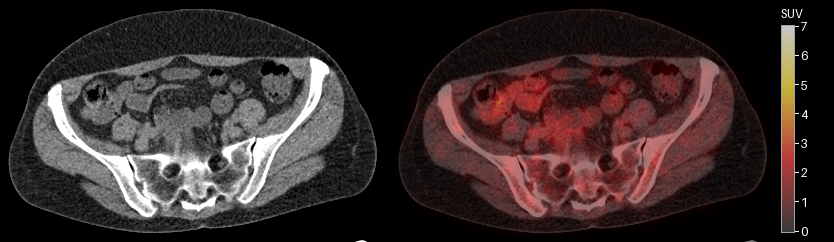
PET/CT with FDG, transverse slice; left: CT; right: fused PET/CT.
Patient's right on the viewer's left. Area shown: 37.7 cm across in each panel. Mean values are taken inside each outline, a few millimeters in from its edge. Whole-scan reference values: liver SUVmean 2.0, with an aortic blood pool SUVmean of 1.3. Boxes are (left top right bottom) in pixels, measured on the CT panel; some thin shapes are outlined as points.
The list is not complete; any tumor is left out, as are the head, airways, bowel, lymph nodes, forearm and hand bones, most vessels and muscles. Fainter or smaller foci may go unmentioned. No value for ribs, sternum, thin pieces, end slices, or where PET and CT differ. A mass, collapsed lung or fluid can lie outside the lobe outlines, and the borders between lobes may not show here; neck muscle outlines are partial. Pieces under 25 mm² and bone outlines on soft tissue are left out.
Pelvis.
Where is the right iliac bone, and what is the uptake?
Outline 56,84 62,87 60,100 66,120 78,137 100,153 121,158 128,156 126,160 132,171 132,181 154,208 151,215 143,215 130,206 109,167 59,130 49,106 49,91; mean SUV 1.5.
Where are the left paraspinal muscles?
At (207 204 228 214).
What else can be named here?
Right gluteus maximus: outline 81,182 108,190 134,214 123,215 110,209 86,194 78,186; mean SUV 0.6
Left iliac artery: (232 113 237 121)
Right iliopsoas muscle: (70 116 137 153); mean SUV 1.0
Left gluteus medius: outline 330,85 339,88 342,101 339,126 334,135 322,146 280,169 270,169 284,142 318,112; mean SUV 0.9
Left gluteus maximus: outline 315,156 322,159 322,167 316,174 258,203 257,199 270,179; mean SUV 0.7
Right iliac artery: (138 124 155 137)
Left iliac bone: outline 310,58 319,59 328,67 322,79 319,100 274,151 262,186 251,200 243,203 238,199 253,174 255,142 258,138 286,130 309,101; mean SUV 1.5
Right iliac vein: (135 138 148 149)
Right paraspinal muscles: (164 207 192 218)
Right gluteus medius: outline 39,125 52,131 67,147 108,170 117,189 44,161 33,140 33,133; mean SUV 0.7
Sacrum: (129 139 252 206) and (181 196 215 210); mean SUV 1.3
Left iliopsoas muscle: outline 306,78 309,79 308,101 286,126 261,133 236,120 238,107 244,101 254,99 262,104 260,123 265,124 295,101; mean SUV 1.0
Right gluteus minimus: (53 128 63 138)
Left iliac vein: (224 124 243 137)